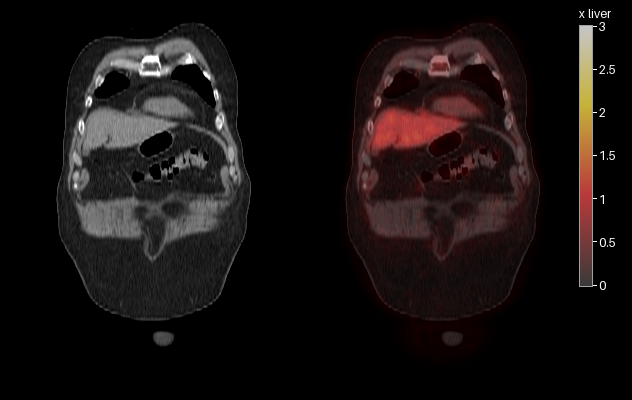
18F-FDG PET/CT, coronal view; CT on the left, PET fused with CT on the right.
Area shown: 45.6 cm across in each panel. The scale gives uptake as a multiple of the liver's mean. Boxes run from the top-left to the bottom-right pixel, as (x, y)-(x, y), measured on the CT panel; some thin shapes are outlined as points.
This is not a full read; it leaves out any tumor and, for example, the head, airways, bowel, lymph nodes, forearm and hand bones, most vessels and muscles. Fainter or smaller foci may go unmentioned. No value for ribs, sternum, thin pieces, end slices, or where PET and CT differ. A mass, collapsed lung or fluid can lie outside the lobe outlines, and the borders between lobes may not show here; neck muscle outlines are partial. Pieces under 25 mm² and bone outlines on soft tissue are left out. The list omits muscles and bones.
The plane lies in the front part of the trunk.
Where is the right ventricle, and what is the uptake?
At (147, 97)-(188, 118); about 0.5 x liver.
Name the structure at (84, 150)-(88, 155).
Gallbladder.
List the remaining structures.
Upper lobe of the right lung: (106, 75)-(125, 80)
Upper lobe of the left lung: outline (185, 66) (195, 66) (202, 77) (209, 81) (214, 105) (204, 99) (189, 80) (182, 80) (181, 77) (172, 77) (176, 69) (184, 69); about 0.1 x liver
Stomach with its contents: (138, 131)-(173, 158); about 0.2 x liver
Liver: (84, 109)-(174, 149); mean uptake on this slice 1.0 times the whole liver's mean
Middle lobe of the right lung: (95, 81)-(127, 96)